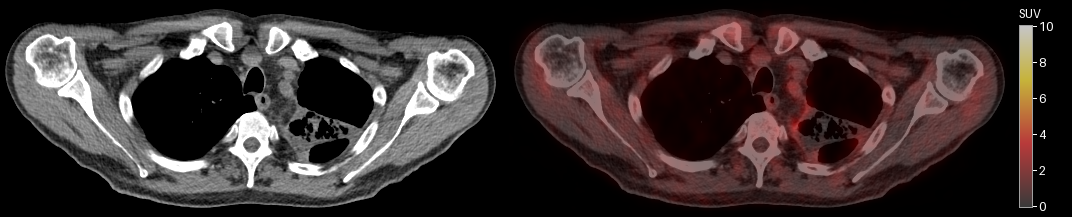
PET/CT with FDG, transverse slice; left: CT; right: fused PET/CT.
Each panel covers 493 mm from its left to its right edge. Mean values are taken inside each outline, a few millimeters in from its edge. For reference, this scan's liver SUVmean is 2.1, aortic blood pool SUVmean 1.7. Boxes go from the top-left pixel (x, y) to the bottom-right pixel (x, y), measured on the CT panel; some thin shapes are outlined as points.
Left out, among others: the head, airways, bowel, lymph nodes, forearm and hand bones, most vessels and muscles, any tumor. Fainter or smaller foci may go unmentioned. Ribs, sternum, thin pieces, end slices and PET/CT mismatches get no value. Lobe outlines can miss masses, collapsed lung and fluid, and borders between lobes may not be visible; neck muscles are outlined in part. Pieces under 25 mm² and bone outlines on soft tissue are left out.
Chest.
[{"structure": "lower lobe of the left lung", "location": "(301, 140) to (347, 162)"}, {"structure": "upper lobe of the left lung", "location": "(298, 60) to (371, 124)", "uptake": "mean SUV 0.4, well below the liver"}, {"structure": "upper lobe of the right lung", "location": "(134, 57) to (254, 159)", "uptake": "mean SUV 0.4, well below the liver"}, {"structure": "left paraspinal muscles", "location": "(257, 158) to (288, 185)", "uptake": "mean SUV 1.1"}, {"structure": "right paraspinal muscles", "location": "(211, 157) to (245, 184)", "uptake": "mean SUV 1.0"}, {"structure": "left clavicle", "location": "(266, 27) to (288, 53)", "uptake": "mean SUV 1.8"}, {"structure": "right clavicle", "location": "(206, 22) to (233, 50)", "uptake": "mean SUV 2.0"}, {"structure": "left humerus", "location": "(426, 49) to (473, 100)", "uptake": "mean SUV 0.5"}, {"structure": "right humerus", "location": "(26, 34) to (76, 85)", "uptake": "mean SUV 0.6"}, {"structure": "left scapula", "location": "outline (420, 82) (438, 100) (435, 109) (410, 118) (379, 155) (345, 181) (349, 173) (392, 139)", "uptake": "mean SUV 1.0"}, {"structure": "right scapula", "location": "outline (77, 70) (89, 87) (97, 121) (146, 170) (144, 176) (140, 175) (137, 163) (101, 130) (75, 99) (60, 95) (58, 87) (45, 86) (66, 83)", "uptake": "mean SUV 1.0"}, {"structure": "vertebrae (parts of two levels)", "location": "(240, 112) to (257, 119) and (228, 115) to (271, 187)", "uptake": "mean SUV 1.2"}, {"structure": "right ribs", "location": "(180, 40) to (205, 59) and (140, 58) to (160, 77) and (120, 95) to (131, 125) and (228, 126) to (236, 139) and (152, 154) to (206, 170)"}, {"structure": "left ribs", "location": "(294, 41) to (317, 60) and (340, 58) to (359, 73) and (374, 88) to (385, 105) and (352, 123) to (376, 154) and (271, 127) to (276, 138) and (288, 162) to (334, 174)"}]
A focus of increased uptake lies in the chest, left of the midline, at (284, 122) to (289, 130); SUV up to 3.3 here.